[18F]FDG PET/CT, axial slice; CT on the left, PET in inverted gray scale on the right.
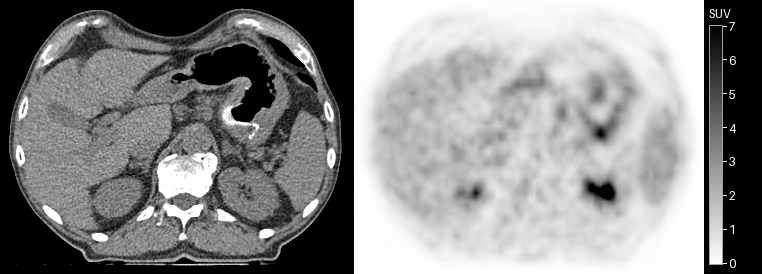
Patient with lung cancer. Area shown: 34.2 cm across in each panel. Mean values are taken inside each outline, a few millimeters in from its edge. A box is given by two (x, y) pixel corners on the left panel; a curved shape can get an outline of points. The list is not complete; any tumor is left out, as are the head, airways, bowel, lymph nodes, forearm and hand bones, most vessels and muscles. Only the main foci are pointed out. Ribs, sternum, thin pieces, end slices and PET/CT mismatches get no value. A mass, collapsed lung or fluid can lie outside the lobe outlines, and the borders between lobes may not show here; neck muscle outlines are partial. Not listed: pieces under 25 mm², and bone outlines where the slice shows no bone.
Level of the lung bases and upper abdomen.
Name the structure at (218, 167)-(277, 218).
Left kidney, SUVmean about 3.0.
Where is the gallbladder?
At (48, 102)-(83, 124).
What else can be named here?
Right deep back muscles: (112, 219)-(177, 249); SUVmean about 1.1
Right kidney: (93, 178)-(141, 217); SUVmean about 2.8
Left deep back muscles: (188, 219)-(257, 251); SUVmean about 1.1
Left ribs: (304, 58)-(314, 71) and (324, 102)-(332, 120) and (329, 149)-(334, 166) and (304, 199)-(317, 215) and (217, 210)-(234, 220) and (259, 230)-(274, 237)
Right adrenal gland: (130, 158)-(152, 172)
Spleen: (275, 112)-(324, 209); SUVmean about 2.3
Vertebrae (parts of two levels): (207, 153)-(215, 171) and (165, 155)-(174, 160) and (158, 165)-(212, 197) and (164, 204)-(201, 226); SUVmean about 1.8
Left upper lobe: (270, 39)-(300, 64)
Inferior vena cava: (130, 138)-(160, 158); SUVmean about 1.8
Left adrenal gland: (222, 141)-(238, 154)
Left lower lobe: (301, 75)-(312, 84)
Stomach: (139, 44)-(288, 144); SUVmean about 2.2; in or next to it: peak over SUV 7, where the scale ends
Aorta: (182, 127)-(211, 152); SUVmean about 1.7
Portal and splenic vein: (96, 112)-(118, 140)
Right ribs: (41, 55)-(49, 63) and (19, 96)-(27, 117) and (16, 145)-(23, 163) and (44, 205)-(61, 223) and (149, 207)-(153, 216) and (138, 210)-(146, 220) and (91, 233)-(106, 240)
Pancreas: (198, 96)-(212, 104)
Liver: (24, 48)-(171, 229); SUVmean about 2.0
Increased uptake in or close to the left kidney lies at (230, 179)-(261, 202); peak over SUV 7, where the scale ends. On PET there is increased uptake at (116, 187)-(126, 198), in or next to the right kidney (peak SUV 6.6 in this picture).